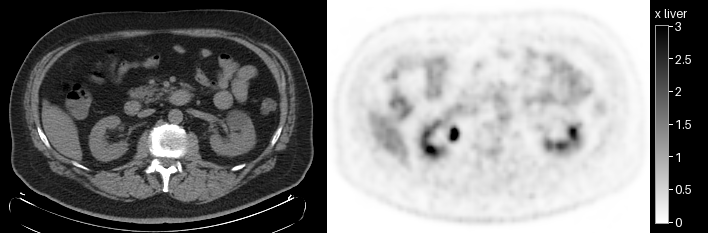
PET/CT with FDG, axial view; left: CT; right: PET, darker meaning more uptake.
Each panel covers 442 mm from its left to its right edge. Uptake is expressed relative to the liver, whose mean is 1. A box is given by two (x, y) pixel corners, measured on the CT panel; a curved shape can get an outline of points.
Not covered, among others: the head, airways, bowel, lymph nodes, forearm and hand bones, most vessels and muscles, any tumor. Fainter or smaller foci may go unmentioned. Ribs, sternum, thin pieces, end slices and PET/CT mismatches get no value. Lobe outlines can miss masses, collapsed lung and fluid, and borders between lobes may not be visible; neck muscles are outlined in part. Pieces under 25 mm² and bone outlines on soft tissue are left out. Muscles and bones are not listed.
Abdominal level.
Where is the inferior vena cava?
At (138, 108)-(153, 116).
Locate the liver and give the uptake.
At (42, 102)-(82, 161); mean uptake on this slice 1.1 times the whole liver's mean.
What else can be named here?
Pancreas: (130, 85)-(156, 101); mean uptake 0.4 times the liver's
Left kidney: (210, 111)-(255, 156); mean uptake 1.4 times the liver's
Right kidney: (89, 116)-(127, 161); mean uptake 1.8 times the liver's
Aorta: (168, 108)-(183, 123); mean uptake 1.0 times the liver's
On PET there is increased uptake at (230, 143)-(238, 148) and (242, 127)-(249, 139), in or next to the left kidney (highest among them: peak over 3 x liver, where the scale ends). On PET there is increased uptake at (96, 131)-(110, 155) and (123, 127)-(131, 140), in or next to the right kidney (brightest of these: peak over 3 x liver, where the scale ends).